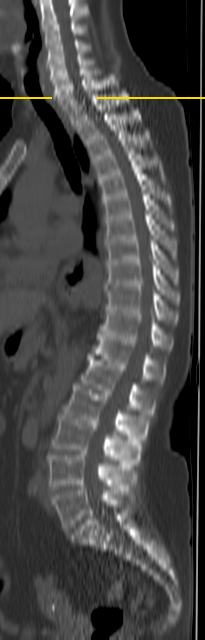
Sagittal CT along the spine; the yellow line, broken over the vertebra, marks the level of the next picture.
Level: C7.
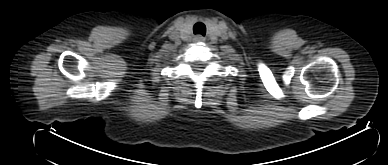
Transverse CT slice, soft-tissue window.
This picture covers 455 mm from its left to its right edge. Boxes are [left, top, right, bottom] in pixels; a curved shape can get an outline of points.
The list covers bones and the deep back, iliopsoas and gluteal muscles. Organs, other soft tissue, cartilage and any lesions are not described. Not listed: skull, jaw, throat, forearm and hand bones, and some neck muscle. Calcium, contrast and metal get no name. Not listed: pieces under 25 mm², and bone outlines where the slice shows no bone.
C7 vertebra: [176, 44, 218, 60] and [181, 68, 195, 79] and [201, 69, 210, 77]. Part of T1: [207, 64, 228, 76] and [195, 76, 204, 107] and [168, 66, 190, 78]. The left 1st rib is at [227, 66, 237, 74]. Right 1st rib at [162, 68, 169, 74]. Left clavicle at [260, 67, 286, 99]. Right clavicle at [95, 82, 113, 98]. The left humerus is at [300, 57, 338, 98]. The right humerus is at [58, 50, 86, 81]. Left scapula: [300, 102, 325, 118] and [285, 69, 293, 82]. The right scapula is at [68, 79, 95, 97]. The left deep back muscles are at [204, 81, 223, 105]. Right deep back muscles at [171, 78, 192, 101].